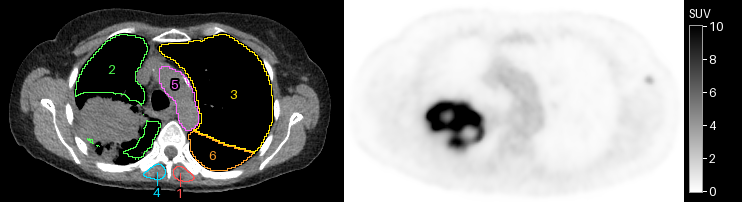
FDG PET/CT, transverse slice; left: CT; right: PET, darker meaning more uptake.
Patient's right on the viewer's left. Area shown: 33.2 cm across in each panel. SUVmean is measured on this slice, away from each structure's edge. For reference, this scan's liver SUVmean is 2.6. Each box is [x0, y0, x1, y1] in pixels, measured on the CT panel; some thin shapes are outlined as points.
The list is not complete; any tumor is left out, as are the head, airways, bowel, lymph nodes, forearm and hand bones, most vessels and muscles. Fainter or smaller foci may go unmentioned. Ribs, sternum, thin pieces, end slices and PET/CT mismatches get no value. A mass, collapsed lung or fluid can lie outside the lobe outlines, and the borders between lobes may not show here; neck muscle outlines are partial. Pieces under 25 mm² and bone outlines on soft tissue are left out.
The slice passes through the chest.
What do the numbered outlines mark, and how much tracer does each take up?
1: left deep back muscles, SUVmean 0.9
2: right upper lobe, SUVmean 0.4, well below the liver
3: left upper lobe, SUVmean 0.3, well below the liver
4: right deep back muscles, SUVmean 1.0
5: aorta, SUVmean 2.1, below the liver
6: left lower lobe, SUVmean 0.4, well below the liver
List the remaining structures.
Right lower lobe: [118, 156, 137, 164]
Left scapula: [260, 113, 301, 168]
Right scapula: [41, 99, 78, 161]
Sternum: [154, 29, 189, 42]
Vertebrae (parts of two levels): [158, 121, 184, 147] and [142, 149, 166, 169] and [173, 151, 183, 160] and [166, 163, 171, 175] and [186, 164, 196, 173]
Right ribs: [108, 29, 129, 38] and [69, 70, 76, 87] and [67, 106, 72, 124] and [76, 139, 86, 154] and outline 155,143 157,145 156,154 140,167 122,171 110,171 100,167 100,165 127,166 137,163 152,151
Left ribs: [215, 28, 223, 33] and [264, 63, 272, 80] and [273, 103, 278, 119] and [259, 138, 270, 155] and outline 186,145 191,156 205,170 238,173 234,177 227,178 205,176 187,160 184,154
Increased uptake in the chest, right of the midline, next to the right upper lobe covers [80, 100, 141, 151] (peak above SUV 10, the top of the scale).